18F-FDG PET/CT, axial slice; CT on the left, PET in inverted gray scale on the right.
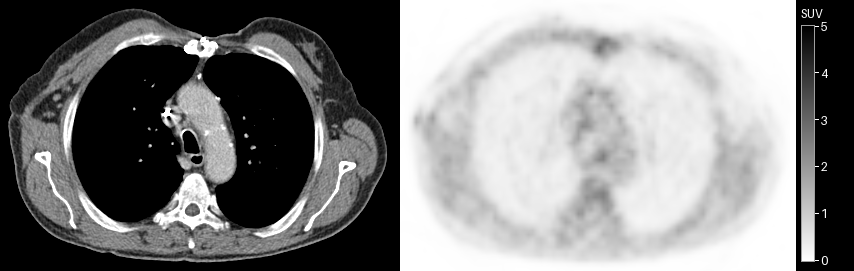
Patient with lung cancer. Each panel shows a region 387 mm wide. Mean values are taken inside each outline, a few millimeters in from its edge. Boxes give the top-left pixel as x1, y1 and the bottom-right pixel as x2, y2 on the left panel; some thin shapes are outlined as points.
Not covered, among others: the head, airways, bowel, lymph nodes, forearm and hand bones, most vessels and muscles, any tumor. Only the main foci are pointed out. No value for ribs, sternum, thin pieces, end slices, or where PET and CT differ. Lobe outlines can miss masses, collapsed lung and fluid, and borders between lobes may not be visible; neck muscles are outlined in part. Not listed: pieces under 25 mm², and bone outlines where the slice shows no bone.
Thoracic level.
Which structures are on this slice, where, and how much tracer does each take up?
| Structure | Location | Uptake |
|---|---|---|
| left lower lobe | x1=216 y1=185 x2=292 y2=226 | SUVmean about 0.3 |
| left upper lobe | x1=204 y1=55 x2=312 y2=200 | SUVmean about 0.4 |
| right upper lobe | x1=73 y1=47 x2=197 y2=220 | SUVmean about 0.4 |
| aorta | x1=178 y1=85 x2=235 y2=181 | SUVmean about 1.3 |
| left deep back muscles | x1=196 y1=227 x2=229 y2=249 | SUVmean about 1.2 |
| right deep back muscles | x1=149 y1=224 x2=186 y2=246 | SUVmean about 1.2 |
| left scapula | outline 342,161 352,162 354,167 342,174 337,191 313,219 309,228 305,230 310,218 333,193 339,174 339,164 | - |
| right scapula | outline 40,152 49,152 51,155 50,177 56,191 71,209 74,227 70,223 71,214 67,205 53,190 47,167 35,157 | - |
| sternum | x1=184 y1=38 x2=216 y2=57 | - |
| vertebrae (parts of two levels) | x1=159 y1=176 x2=223 y2=231 and x1=189 y1=238 x2=194 y2=247 | SUVmean about 1.8 |
| right ribs | x1=113 y1=38 x2=148 y2=54 and x1=64 y1=98 x2=75 y2=154 and x1=167 y1=197 x2=175 y2=210 and outline 81,198 94,205 107,218 132,229 116,231 98,223 89,214 and x1=153 y1=212 x2=165 y2=221 | - |
| left ribs | x1=255 y1=48 x2=294 y2=74 and x1=315 y1=122 x2=322 y2=170 and x1=211 y1=196 x2=219 y2=214 and outline 303,201 299,214 282,231 265,237 255,234 263,232 282,219 | - |